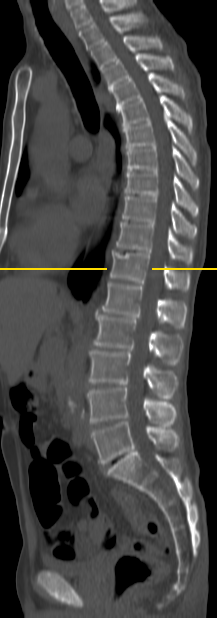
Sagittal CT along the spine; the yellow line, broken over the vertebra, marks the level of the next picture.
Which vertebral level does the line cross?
The line runs through the body of T12.
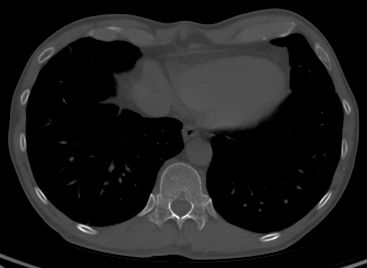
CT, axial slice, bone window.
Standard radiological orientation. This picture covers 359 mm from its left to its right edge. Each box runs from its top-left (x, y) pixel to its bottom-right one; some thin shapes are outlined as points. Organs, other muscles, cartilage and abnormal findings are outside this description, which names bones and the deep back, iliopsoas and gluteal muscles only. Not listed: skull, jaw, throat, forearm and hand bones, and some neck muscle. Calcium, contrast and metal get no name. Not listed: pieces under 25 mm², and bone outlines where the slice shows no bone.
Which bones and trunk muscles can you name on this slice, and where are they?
[{"structure": "T12 vertebra", "location": "(150, 163) to (206, 229)"}, {"structure": "left 7th rib", "location": "(319, 50) to (331, 69)"}, {"structure": "left 8th rib", "location": "(343, 100) to (350, 114)"}, {"structure": "left 9th rib", "location": "(341, 140) to (346, 157)"}, {"structure": "left 10th rib", "location": "(317, 192) to (330, 208)"}, {"structure": "left 11th rib", "location": "(260, 233) to (279, 241)"}, {"structure": "left 12th rib", "location": "(205, 198) to (215, 215)"}, {"structure": "right 7th rib", "location": "(38, 48) to (53, 62)"}, {"structure": "right 8th rib", "location": "(20, 90) to (28, 104)"}, {"structure": "right 9th rib", "location": "(20, 133) to (25, 150)"}, {"structure": "right 10th rib", "location": "(35, 187) to (46, 203)"}, {"structure": "right 11th rib", "location": "(77, 224) to (96, 233)"}, {"structure": "right 12th rib", "location": "(139, 195) to (156, 215)"}, {"structure": "left deep back muscles", "location": "(184, 224) to (250, 249)"}, {"structure": "right deep back muscles", "location": "(111, 221) to (175, 244)"}]